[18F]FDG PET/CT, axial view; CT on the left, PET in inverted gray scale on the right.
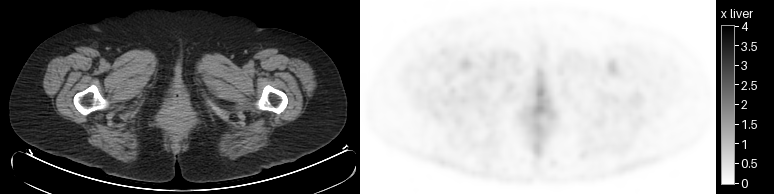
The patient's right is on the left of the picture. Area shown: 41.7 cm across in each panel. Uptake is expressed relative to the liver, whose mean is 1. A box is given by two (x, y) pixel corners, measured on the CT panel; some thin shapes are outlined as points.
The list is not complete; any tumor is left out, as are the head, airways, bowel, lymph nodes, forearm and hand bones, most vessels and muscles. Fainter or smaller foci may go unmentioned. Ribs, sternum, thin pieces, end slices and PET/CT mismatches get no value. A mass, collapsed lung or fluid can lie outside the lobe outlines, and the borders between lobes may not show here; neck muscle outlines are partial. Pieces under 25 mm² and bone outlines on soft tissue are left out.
Level of the upper thighs, below the pelvic bones.
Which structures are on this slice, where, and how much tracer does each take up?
[{"structure": "left gluteus maximus", "location": "(221, 121)-(270, 156)", "uptake": "mean uptake 0.3 times the liver's"}, {"structure": "right gluteus maximus", "location": "(87, 125)-(135, 159)", "uptake": "mean uptake 0.3 times the liver's"}, {"structure": "left iliopsoas", "location": "(259, 79)-(266, 86)"}, {"structure": "left femur", "location": "(258, 85)-(287, 113)", "uptake": "mean uptake 0.4 times the liver's"}, {"structure": "right femur", "location": "(74, 85)-(107, 114)", "uptake": "mean uptake 0.5 times the liver's"}]